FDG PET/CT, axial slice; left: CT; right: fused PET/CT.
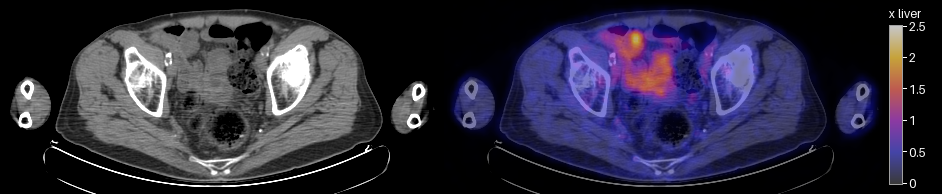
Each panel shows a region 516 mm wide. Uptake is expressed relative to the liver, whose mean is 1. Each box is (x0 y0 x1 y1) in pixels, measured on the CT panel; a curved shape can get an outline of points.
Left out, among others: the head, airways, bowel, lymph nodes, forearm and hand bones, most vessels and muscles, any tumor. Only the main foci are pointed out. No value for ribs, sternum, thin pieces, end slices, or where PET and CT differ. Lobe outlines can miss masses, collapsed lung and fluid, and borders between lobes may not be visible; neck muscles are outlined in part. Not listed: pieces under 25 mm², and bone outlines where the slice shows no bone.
The slice passes through the pelvis.
The left external iliac artery is at (261 47 268 56). Right external iliac artery: (165 53 171 65). The left external iliac or femoral vein is at (257 55 265 71). Right external iliac vein: (168 64 176 75). Left gluteus maximus outline 352,109 352,124 346,132 307,143 261,165 249,163 256,154 299,125 327,114: mean uptake 0.2 times the liver's. Right gluteus maximus, outline 83,107 140,130 179,153 195,169 182,168 98,137 83,122, mean uptake 0.3 times the liver's. Left gluteus medius (310 54 355 113): mean uptake 0.3 times the liver's. The right gluteus medius is at (78 53 114 114), mean uptake 0.4 times the liver's. The left gluteus minimus is at outline 323,49 330,51 332,55 328,80 309,105 297,110 317,71 319,54, mean uptake 0.3 times the liver's. The right gluteus minimus is at outline 109,49 115,53 116,73 135,107 118,99 104,82 101,64 104,53, mean uptake 0.4 times the liver's. Left iliopsoas, (274 28 319 54), mean uptake 0.4 times the liver's. The right iliopsoas is at (119 34 162 67), mean uptake 0.5 times the liver's. Left ilium and acetabulum, (267 45 310 114), mean uptake 0.4 times the liver's. The right ilium and acetabulum are at (125 47 165 116), mean uptake 0.5 times the liver's. The sacrum is at outline 244,155 228,165 229,172 227,173 225,168 221,168 217,169 214,174 208,167 190,159 194,157 203,161 225,160.
There is also increased uptake at (189 35 194 42) (peak uptake 2.2 times the liver's mean), outside the named organs.